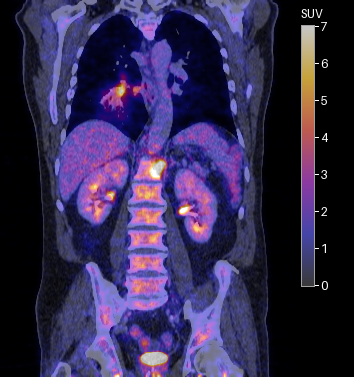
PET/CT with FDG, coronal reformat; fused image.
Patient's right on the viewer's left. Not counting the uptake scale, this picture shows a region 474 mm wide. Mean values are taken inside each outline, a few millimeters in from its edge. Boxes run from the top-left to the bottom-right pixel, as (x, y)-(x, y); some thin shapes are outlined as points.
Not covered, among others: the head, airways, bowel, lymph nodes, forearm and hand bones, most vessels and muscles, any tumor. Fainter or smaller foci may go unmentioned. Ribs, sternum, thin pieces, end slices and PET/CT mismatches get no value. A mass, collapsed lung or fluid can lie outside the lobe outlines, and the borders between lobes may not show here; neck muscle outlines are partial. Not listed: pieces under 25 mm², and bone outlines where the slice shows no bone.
The plane lies in the back part of the trunk.
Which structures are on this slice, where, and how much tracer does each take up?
Left adrenal at (170, 156)-(178, 164). The right adrenal is at (122, 146)-(129, 151). The left kidney is at (174, 169)-(216, 241), mean SUV 2.8. The right kidney is at (76, 158)-(127, 224), mean SUV 2.9. The liver is at (59, 120)-(128, 200), mean SUV 2.2. Lower lobe of the left lung, (170, 83)-(236, 136) and (169, 77)-(172, 83), mean SUV 0.5. Lower lobe of the right lung, (66, 79)-(118, 132) and (112, 90)-(145, 138) and (125, 71)-(139, 85), mean SUV 0.7. The upper lobe of the left lung is at (155, 11)-(227, 95), mean SUV 0.5. Upper lobe of the right lung (78, 15)-(141, 80): mean SUV 0.5. Pancreas at (192, 165)-(207, 175). Spleen, outline (198, 122) (207, 124) (227, 143) (227, 153) (232, 158) (235, 171) (233, 185) (228, 183) (225, 174) (221, 172) (214, 161) (204, 155) (204, 148) (201, 145) (190, 142) (173, 142) (173, 137) (179, 131) (189, 128), mean SUV 2.0. Aorta, (148, 43)-(172, 151), mean SUV 1.6. Portal or splenic vein: (193, 161)-(199, 166). The pulmonary artery is at (169, 64)-(185, 78), mean SUV 1.5. Right gluteus maximus: (52, 332)-(58, 344). Left gluteus medius (228, 274)-(253, 357): mean SUV 0.6. Right gluteus medius (57, 270)-(91, 363): mean SUV 0.6. Left gluteus minimus, (219, 304)-(241, 359), mean SUV 0.6. The right gluteus minimus is at outline (90, 319) (92, 319) (94, 326) (91, 344) (88, 345) (80, 359) (69, 361) (77, 347) (92, 335) (89, 327), mean SUV 1.2. The left iliopsoas muscle is at outline (165, 195) (175, 221) (178, 235) (180, 236) (181, 243) (185, 251) (192, 286) (196, 287) (200, 283) (204, 283) (205, 281) (211, 281) (216, 285) (216, 292) (213, 296) (213, 299) (206, 307) (199, 312) (193, 310) (193, 302) (191, 298) (186, 293) (179, 290) (179, 287) (175, 282) (169, 265) (169, 246) (167, 243) (168, 223) (164, 217) (168, 203), mean SUV 0.8. Right psoas muscle (111, 191)-(129, 275): mean SUV 0.7. The left pelvic bone is at outline (218, 261) (227, 261) (238, 270) (238, 273) (233, 273) (231, 276) (231, 282) (219, 313) (221, 348) (204, 348) (197, 355) (192, 355) (189, 360) (191, 362) (191, 370) (183, 376) (187, 347) (192, 337) (192, 319) (187, 316) (187, 302) (189, 302) (189, 312) (192, 315) (199, 315) (215, 301) (220, 290) (220, 279) (216, 273), mean SUV 1.8. Right pelvic bone, (85, 261)-(121, 376), mean SUV 1.8. Sacrum (127, 298)-(166, 308) and (107, 285)-(122, 320): mean SUV 2.3. Right clavicle: (81, 0)-(95, 3). The left femur is at (193, 345)-(242, 376), mean SUV 0.8. Right femur, (51, 362)-(70, 376), mean SUV 0.7. The left humerus is at (231, 0)-(249, 10), mean SUV 0.5. Left scapula (206, 0)-(242, 35) and (247, 84)-(250, 97): mean SUV 1.3. The right scapula is at outline (78, 0) (85, 4) (84, 12) (67, 26) (62, 38) (58, 80) (55, 88) (56, 121) (53, 123) (49, 110) (49, 94) (52, 87) (58, 32) (52, 13) (54, 9) (63, 4) (74, 6), mean SUV 1.1. The vertebrae (parts of 10 levels) are at (133, 0)-(141, 3) and (147, 0)-(154, 1) and outline (120, 0) (128, 0) (133, 4) (141, 2) (139, 4) (141, 13) (149, 13) (153, 10) (148, 2) (156, 2) (157, 0) (170, 1) (167, 5) (153, 10) (152, 12) (155, 16) (139, 18) (138, 20) (138, 13) (135, 10) (122, 7) and (138, 21)-(156, 35) and (145, 36)-(152, 38) and (134, 161)-(158, 179) and (129, 184)-(164, 202) and (128, 206)-(165, 226) and (127, 231)-(166, 248) and (127, 253)-(166, 271) and (126, 276)-(166, 295), mean SUV 3.4. Right ribs: (115, 4)-(119, 10) and (131, 17)-(136, 25) and (88, 24)-(98, 35) and (77, 47)-(82, 57) and (71, 64)-(76, 74) and (71, 77)-(75, 85) and (68, 90)-(73, 100) and (66, 105)-(70, 117) and (60, 128)-(64, 143) and (55, 159)-(58, 173) and (57, 199)-(61, 209). The left ribs are at (157, 15)-(161, 23) and (193, 15)-(206, 23) and (212, 30)-(220, 40) and (220, 49)-(225, 57) and (223, 64)-(227, 72) and (228, 81)-(233, 91) and (230, 99)-(235, 113) and (236, 128)-(243, 145) and (244, 167)-(248, 179) and (239, 206)-(243, 217).
On PET there is increased uptake at (178, 204)-(189, 213) and (192, 225)-(205, 232), in or next to the left kidney (highest among them: peak above the display maximum of SUV 7). On PET there is increased uptake at (89, 184)-(97, 188), (95, 208)-(100, 218) and (106, 191)-(114, 200), in or next to the right kidney (brightest of these: peak above the display maximum of SUV 7).
Focal uptake in the abdomen, near the midline, next to the spine, at (144, 159)-(165, 179): peak above the display maximum of SUV 7. A focus of increased uptake lies in the chest, right of the midline, next to the lower lobe of the right lung and the upper lobe of the right lung, at (108, 75)-(127, 104); peak above the display maximum of SUV 7. Focal uptake in the chest, right of the midline, next to the lower lobe of the right lung, at (131, 84)-(144, 95): SUV up to 4.4 here.
There is also increased uptake at (152, 371)-(160, 376) and (142, 341)-(145, 344) (highest among them: peak above the display maximum of SUV 7), outside the named organs. Uptake is also increased at (139, 351)-(167, 367) (peak above the display maximum of SUV 7).